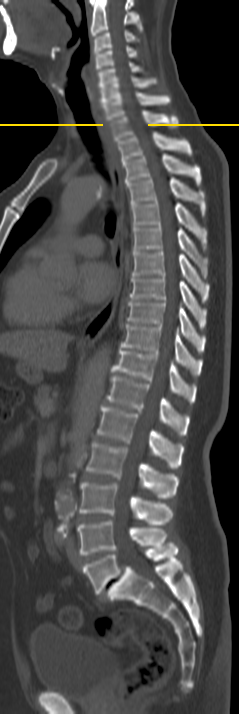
The yellow line on this side view shows where the following axial slice lies.
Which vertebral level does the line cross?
The slice is at T1.
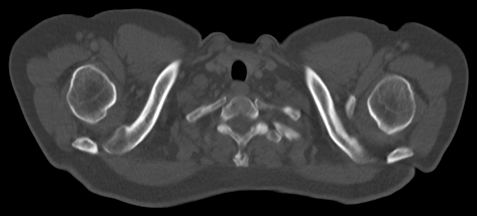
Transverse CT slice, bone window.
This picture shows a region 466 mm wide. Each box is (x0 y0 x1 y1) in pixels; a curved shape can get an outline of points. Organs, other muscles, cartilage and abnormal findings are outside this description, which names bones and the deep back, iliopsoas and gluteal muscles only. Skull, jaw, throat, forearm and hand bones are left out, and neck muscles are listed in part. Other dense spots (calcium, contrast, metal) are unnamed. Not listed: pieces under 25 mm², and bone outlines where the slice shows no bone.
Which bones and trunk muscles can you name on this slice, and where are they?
On this slice:
T1 vertebra: outline 236,97 249,98 258,116 253,119 237,114 225,120 224,124 239,135 246,134 256,125 264,129 264,133 254,134 241,149 247,157 246,167 234,163 234,155 239,150 236,141 218,130 222,124 222,108
Part of T2: (259 123 281 142)
Left 1st rib: (283 106 300 120)
Left 2nd rib: (273 121 300 139)
Right 1st rib: (186 100 222 122)
Left clavicle: outline 304,65 309,66 325,85 344,129 361,147 363,160 356,155 351,157 331,138 305,82
Right clavicle: outline 177,58 182,60 179,72 150,130 128,150 107,151 104,145 119,127 128,126 137,119 157,77
Left humerus: (366 75 415 134)
Right humerus: (66 63 116 123)
Left scapula: (387 147 412 163) and (345 95 355 119)
Right scapula: (73 137 98 154)
Left deep back muscles: (249 136 279 163)
Right deep back muscles: (204 135 234 160)